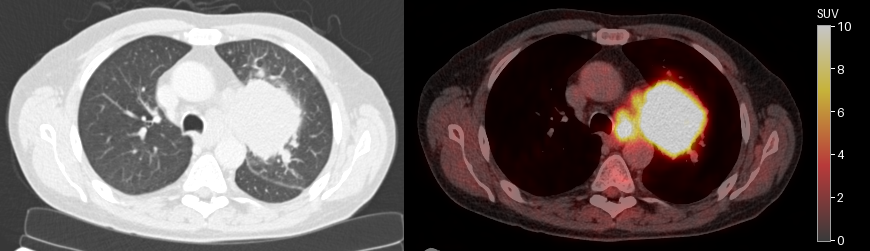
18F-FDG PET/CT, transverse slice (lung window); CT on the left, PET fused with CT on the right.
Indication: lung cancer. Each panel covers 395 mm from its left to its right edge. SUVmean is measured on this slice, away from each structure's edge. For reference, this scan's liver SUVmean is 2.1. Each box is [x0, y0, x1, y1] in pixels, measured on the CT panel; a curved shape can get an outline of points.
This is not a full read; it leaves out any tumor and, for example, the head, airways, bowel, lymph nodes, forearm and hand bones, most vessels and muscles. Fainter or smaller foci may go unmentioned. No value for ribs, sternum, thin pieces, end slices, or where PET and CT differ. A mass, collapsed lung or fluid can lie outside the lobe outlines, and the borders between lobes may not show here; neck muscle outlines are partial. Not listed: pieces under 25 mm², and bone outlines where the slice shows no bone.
Chest.
Structures:
- Left lower lobe: [235, 165, 302, 203]; SUVmean about 0.6, well below the liver
- Right lower lobe: outline 189,157 185,170 173,182 153,192 130,195 133,190 179,167
- Left upper lobe: outline 250,39 276,43 297,57 316,77 330,105 333,131 330,153 325,166 305,189 264,178 241,164 244,159 261,164 274,160 289,166 295,160 299,140 305,133 303,105 290,88 284,88 286,84 278,78 280,74 274,75 264,65 258,64 252,72 237,78 215,50 221,43; SUVmean about 0.6, well below the liver
- Right upper lobe: [78, 36, 191, 193]; SUVmean about 0.4, well below the liver
- Aorta: [172, 62, 214, 101] and [215, 136, 245, 167]; SUVmean about 1.6, below the liver
- Left deep back muscles: [210, 208, 254, 229]; SUVmean about 1.3
- Right deep back muscles: [157, 205, 200, 227]; SUVmean about 1.3
- Left scapula: outline 365,132 370,138 369,149 355,159 352,164 355,165 351,167 340,185 322,198 325,191 340,181 344,172 350,167 347,166 352,164 347,163 353,161 356,147
- Right scapula: outline 43,124 51,126 54,130 57,157 67,176 83,192 85,199 60,169 52,144 41,136 40,127
- Sternum: [188, 29, 220, 44]
- Vertebrae (parts of two levels): [184, 154, 225, 192] and [186, 196, 196, 199] and [183, 197, 226, 216] and [212, 197, 225, 201]; SUVmean about 2.3
- Right ribs: [80, 50, 109, 89] and [72, 128, 80, 161] and [93, 182, 116, 201]
- Left ribs: [286, 45, 314, 72] and [332, 105, 340, 142] and [309, 176, 326, 199]
Increased uptake in the chest, left of the midline, next to the left upper lobe and the aorta covers [200, 71, 300, 159] (peak over SUV 10, where the scale ends).